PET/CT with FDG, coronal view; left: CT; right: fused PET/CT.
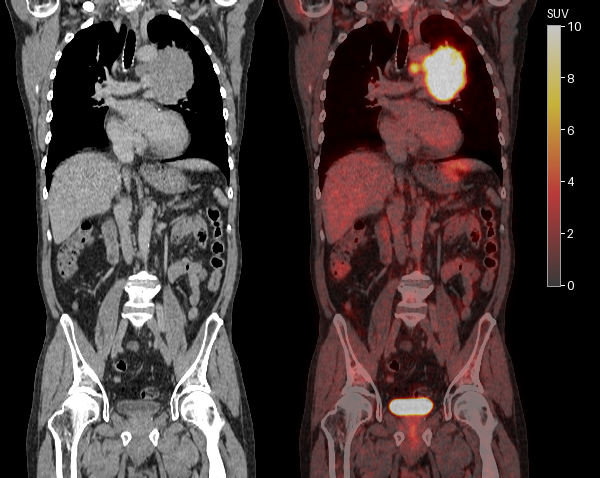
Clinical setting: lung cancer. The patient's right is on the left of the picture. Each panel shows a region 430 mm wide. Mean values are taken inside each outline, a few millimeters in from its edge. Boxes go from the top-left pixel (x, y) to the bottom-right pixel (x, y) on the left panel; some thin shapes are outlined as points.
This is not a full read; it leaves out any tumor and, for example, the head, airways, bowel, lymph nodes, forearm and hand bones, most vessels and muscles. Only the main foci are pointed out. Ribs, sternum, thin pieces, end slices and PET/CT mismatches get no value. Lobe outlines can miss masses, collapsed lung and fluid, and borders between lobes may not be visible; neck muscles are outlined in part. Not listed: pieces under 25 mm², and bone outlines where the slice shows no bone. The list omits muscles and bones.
The plane lies in the middle of the trunk.
Outlined structures:
Left adrenal gland: (162, 204) to (165, 213)
Right adrenal gland: (116, 189) to (119, 198)
Urinary bladder: (117, 399) to (159, 413); peak above SUV 10, the top of the scale
Liver: (48, 152) to (121, 243) and (171, 159) to (209, 168) and (125, 178) to (128, 186); SUVmean 2.1
Left lower lobe: (165, 111) to (228, 181); SUVmean 0.3, well below the liver
Right lower lobe: (45, 103) to (107, 188); SUVmean 0.4, well below the liver
Right middle lobe: (52, 92) to (107, 117); SUVmean 0.6, well below the liver
Left upper lobe: outline (158, 15) (163, 15) (164, 17) (165, 15) (182, 22) (203, 45) (203, 50) (217, 79) (221, 110) (196, 111) (189, 121) (185, 123) (181, 112) (170, 108) (169, 105) (174, 107) (178, 105) (180, 109) (183, 97) (188, 96) (193, 91) (196, 85) (197, 67) (191, 45) (188, 42) (180, 42) (176, 35) (172, 36) (171, 33) (165, 40) (161, 40) (157, 46) (150, 40) (147, 26); SUVmean 0.8, well below the liver
Right upper lobe: (53, 22) to (124, 98); SUVmean 0.4, well below the liver
Pancreas: (173, 201) to (192, 209)
Spleen: (212, 186) to (227, 205); SUVmean 0.9, below the liver
Stomach: (146, 167) to (185, 192); SUVmean 1.6; within 1 cm of its outline or inside it: peak SUV 4.4 in this picture
Myocardium: outline (163, 111) (172, 111) (179, 114) (189, 131) (189, 141) (184, 146) (184, 149) (176, 155) (159, 155) (150, 147) (149, 141) (159, 146) (170, 148) (181, 140) (179, 127) (168, 117) (160, 115); SUVmean 1.5, below the liver
Left atrium: (117, 99) to (159, 138); SUVmean 1.6, below the liver
Right atrium: (106, 118) to (138, 145); SUVmean 1.5, below the liver
Left ventricle: (150, 116) to (180, 147); SUVmean 2.2, similar to the liver
Aorta: (138, 202) to (152, 252) and (136, 47) to (156, 61); SUVmean 1.6, below the liver
Left iliac artery: (157, 304) to (163, 331)
Left iliac vein: outline (150, 317) (154, 317) (156, 321) (159, 335) (170, 354) (170, 363) (165, 361) (157, 339) (147, 323); SUVmean 1.1, below the liver
Right iliac vein: (111, 319) to (126, 357); SUVmean 1.4, below the liver
Inferior vena cava: (114, 197) to (132, 261) and (112, 141) to (133, 162) and (122, 171) to (128, 181); SUVmean 1.4, below the liver
Portal and splenic vein: (168, 201) to (173, 205)
Pulmonary artery: (100, 81) to (137, 95) and (141, 75) to (154, 85); SUVmean 1.6, below the liver
An area of increased uptake lies in the chest, left of the midline, next to the left upper lobe and the aorta, covering (135, 39) to (194, 102); peak above SUV 10, the top of the scale. There is a focus of increased uptake in the chest, near the midline (peak SUV 3.4 in this picture), at (136, 36) to (139, 40). Focal uptake in the lower neck or upper chest, near the midline, next to the spine, at (130, 11) to (132, 18): peak SUV 3.1 in this picture.
There is also increased uptake at (138, 426) to (140, 436) (peak SUV 4.4 in this picture), outside the named organs.